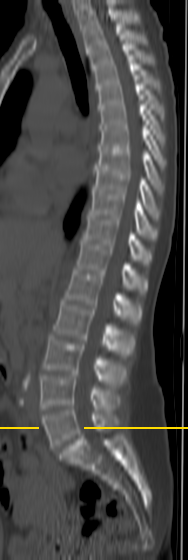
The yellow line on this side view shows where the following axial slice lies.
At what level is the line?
Level: L5.
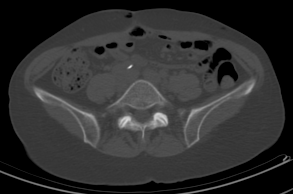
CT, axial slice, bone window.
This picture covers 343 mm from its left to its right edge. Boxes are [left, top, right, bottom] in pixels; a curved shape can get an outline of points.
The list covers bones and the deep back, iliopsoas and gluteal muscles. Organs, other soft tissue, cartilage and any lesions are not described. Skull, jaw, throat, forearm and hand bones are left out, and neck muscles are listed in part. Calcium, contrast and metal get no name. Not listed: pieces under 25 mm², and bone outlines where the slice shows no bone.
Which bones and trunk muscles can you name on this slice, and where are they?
[{"structure": "L5 vertebra", "location": "[108, 80, 166, 111] and [121, 116, 165, 134]"}, {"structure": "left ilium", "location": "outline 251,79 254,80 251,90 213,109 200,125 198,140 187,146 184,127 191,111 217,100"}, {"structure": "right ilium", "location": "outline 34,88 91,114 99,129 95,146 84,140 81,127 67,110 44,102 36,95"}, {"structure": "sacrum", "location": "[118, 117, 125, 124] and [156, 113, 167, 120]"}, {"structure": "left deep back muscles", "location": "[149, 129, 182, 155]"}, {"structure": "right deep back muscles", "location": "[101, 127, 139, 156]"}, {"structure": "left gluteus medius", "location": "[202, 98, 244, 133]"}, {"structure": "right gluteus medius", "location": "[42, 104, 80, 136]"}, {"structure": "left psoas", "location": "[167, 73, 198, 98]"}, {"structure": "left iliacus", "location": "[200, 97, 214, 104]"}, {"structure": "right psoas", "location": "[86, 73, 115, 101]"}]